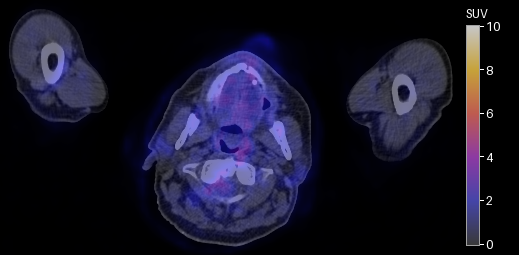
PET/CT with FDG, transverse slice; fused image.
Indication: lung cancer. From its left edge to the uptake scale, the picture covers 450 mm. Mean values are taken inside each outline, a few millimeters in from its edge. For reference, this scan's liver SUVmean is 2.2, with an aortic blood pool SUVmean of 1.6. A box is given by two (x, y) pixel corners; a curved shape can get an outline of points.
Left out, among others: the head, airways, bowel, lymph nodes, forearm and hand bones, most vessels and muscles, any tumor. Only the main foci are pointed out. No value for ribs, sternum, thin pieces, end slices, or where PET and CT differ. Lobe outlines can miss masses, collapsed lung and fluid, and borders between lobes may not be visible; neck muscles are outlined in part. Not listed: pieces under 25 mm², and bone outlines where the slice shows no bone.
Level of the upper cervical spine.
Left humerus, (392, 74)-(415, 114), SUVmean about 0.6. Right humerus, (42, 42)-(63, 83), SUVmean about 0.7. The cervical vertebrae (parts of two levels) are at (202, 160)-(221, 182) and (221, 160)-(233, 176) and (238, 161)-(253, 184) and (184, 165)-(197, 176) and (262, 169)-(272, 177) and (227, 195)-(243, 202), SUVmean about 1.4.
Focal uptake at the level of the upper neck, left of the midline, next to the spine, at (236, 142)-(248, 162): peak SUV 3.3 in this picture. A focus of increased uptake lies at the level of the upper neck, near the midline, next to the spine, at (216, 181)-(222, 185); peak SUV 3.1 in this picture.